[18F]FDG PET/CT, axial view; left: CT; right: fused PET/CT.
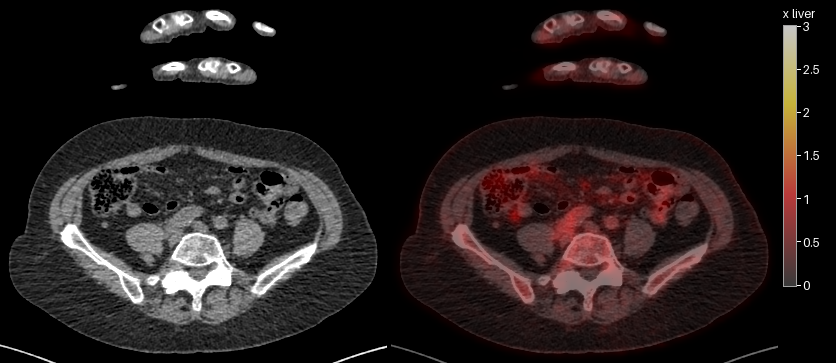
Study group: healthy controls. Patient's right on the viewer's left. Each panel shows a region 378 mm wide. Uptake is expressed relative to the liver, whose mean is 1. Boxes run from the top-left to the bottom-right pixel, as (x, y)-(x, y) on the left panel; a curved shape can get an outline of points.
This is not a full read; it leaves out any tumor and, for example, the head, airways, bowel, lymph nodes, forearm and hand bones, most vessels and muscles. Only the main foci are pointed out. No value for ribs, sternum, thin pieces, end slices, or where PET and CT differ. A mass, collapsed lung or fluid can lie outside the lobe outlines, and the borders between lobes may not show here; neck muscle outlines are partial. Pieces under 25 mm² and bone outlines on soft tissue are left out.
Level of the iliac crests.
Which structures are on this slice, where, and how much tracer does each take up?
[{"structure": "left iliac artery", "location": "(213, 216)-(227, 228)"}, {"structure": "right iliac artery", "location": "(165, 206)-(202, 231)", "uptake": "mean uptake 0.8 times the liver's"}, {"structure": "left common iliac vein", "location": "(191, 221)-(209, 232)"}, {"structure": "right common iliac vein", "location": "(167, 226)-(182, 243)"}, {"structure": "left deep back muscles", "location": "(203, 289)-(249, 322)", "uptake": "mean uptake 0.3 times the liver's"}, {"structure": "right deep back muscles", "location": "(147, 290)-(190, 322)", "uptake": "mean uptake 0.2 times the liver's"}, {"structure": "right gluteus medius", "location": "outline (76, 253) (109, 270) (118, 280) (124, 295) (113, 294) (86, 274) (74, 262)", "uptake": "mean uptake 0.2 times the liver's"}, {"structure": "left psoas", "location": "(231, 219)-(261, 254)", "uptake": "mean uptake 0.2 times the liver's"}, {"structure": "right psoas", "location": "(128, 224)-(162, 255)", "uptake": "mean uptake 0.2 times the liver's"}, {"structure": "right iliacus", "location": "(94, 247)-(130, 271)"}, {"structure": "left ilium", "location": "outline (314, 241) (315, 251) (307, 262) (288, 269) (262, 294) (251, 291) (260, 273)", "uptake": "mean uptake 0.5 times the liver's"}, {"structure": "right ilium", "location": "outline (68, 223) (75, 224) (85, 242) (108, 263) (138, 280) (141, 302) (131, 300) (109, 269) (63, 242) (60, 232)", "uptake": "mean uptake 0.6 times the liver's"}, {"structure": "sacrum", "location": "(148, 275)-(158, 285)"}, {"structure": "vertebra", "location": "(171, 233)-(239, 274) and outline (213, 272) (224, 285) (208, 285) (199, 298) (199, 309) (193, 308) (193, 295) (186, 288) (167, 291) (185, 273) (188, 280) (199, 283)", "uptake": "mean uptake 0.6 times the liver's"}]